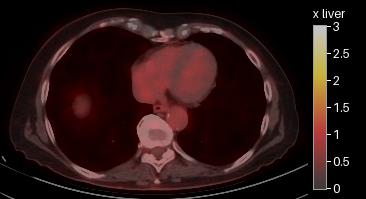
PET/CT with FDG, axial view; fused image.
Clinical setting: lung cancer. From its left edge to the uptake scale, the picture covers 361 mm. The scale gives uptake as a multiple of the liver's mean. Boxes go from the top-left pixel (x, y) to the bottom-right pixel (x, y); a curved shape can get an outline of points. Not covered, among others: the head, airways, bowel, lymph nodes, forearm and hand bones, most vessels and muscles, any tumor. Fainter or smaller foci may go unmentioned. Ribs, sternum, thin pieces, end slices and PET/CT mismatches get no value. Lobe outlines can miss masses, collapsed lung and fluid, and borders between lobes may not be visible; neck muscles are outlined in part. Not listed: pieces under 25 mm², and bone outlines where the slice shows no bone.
Thoracic level.
[{"structure": "lower lobe of the left lung", "location": "(178, 55) to (265, 164)", "uptake": "about 0.2 x liver"}, {"structure": "lower lobe of the right lung", "location": "(46, 68) to (151, 170)", "uptake": "about 0.2 x liver"}, {"structure": "middle lobe of the right lung", "location": "(55, 27) to (149, 75)", "uptake": "about 0.2 x liver"}, {"structure": "upper lobe of the left lung", "location": "(189, 33) to (245, 70)", "uptake": "about 0.2 x liver"}, {"structure": "heart muscle", "location": "outline (192, 44) (202, 44) (213, 52) (217, 61) (217, 74) (212, 88) (202, 100) (195, 104) (186, 104) (175, 98) (166, 84) (178, 58)"}, {"structure": "right atrium", "location": "(130, 64) to (163, 100)", "uptake": "about 0.7 x liver"}, {"structure": "left ventricle", "location": "(174, 49) to (211, 97)", "uptake": "about 0.6 x liver"}, {"structure": "right ventricle", "location": "(144, 45) to (189, 85)", "uptake": "about 0.6 x liver"}, {"structure": "aorta", "location": "(166, 106) to (187, 130)", "uptake": "about 0.7 x liver"}, {"structure": "IVC", "location": "(133, 91) to (155, 103)"}, {"structure": "left paraspinal muscles", "location": "(163, 162) to (200, 179)", "uptake": "about 0.3 x liver"}, {"structure": "right paraspinal muscles", "location": "(119, 165) to (153, 181)", "uptake": "about 0.2 x liver"}, {"structure": "sternum", "location": "(151, 33) to (168, 41)"}, {"structure": "vertebrae (parts of two levels)", "location": "(151, 117) to (171, 132) and (138, 122) to (172, 147) and (163, 149) to (172, 155) and (141, 154) to (174, 170)"}, {"structure": "right ribs", "location": "(51, 44) to (68, 64) and (42, 81) to (48, 103) and (45, 119) to (54, 144) and (73, 166) to (104, 177)"}, {"structure": "left ribs", "location": "(247, 51) to (260, 68) and (264, 82) to (270, 101) and (260, 115) to (267, 135) and (172, 142) to (191, 160) and (224, 151) to (252, 171)"}]